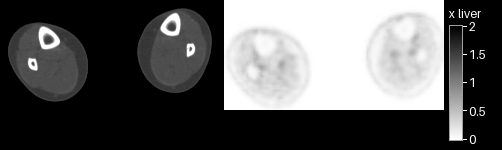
FDG PET/CT, transverse slice (bone window); left: CT; right: PET, darker meaning more uptake.
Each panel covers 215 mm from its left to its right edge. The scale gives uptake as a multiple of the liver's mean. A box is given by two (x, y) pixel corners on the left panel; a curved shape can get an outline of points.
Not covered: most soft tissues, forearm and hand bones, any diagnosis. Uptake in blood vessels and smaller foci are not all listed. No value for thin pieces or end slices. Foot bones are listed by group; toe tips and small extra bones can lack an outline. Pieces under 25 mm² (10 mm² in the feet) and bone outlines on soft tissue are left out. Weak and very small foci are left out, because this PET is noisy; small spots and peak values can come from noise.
Lower legs.
Anatomy and uptake:
Left fibula: (186, 42)-(195, 57)
Right fibula: (27, 57)-(37, 71)
Left tibia: (160, 12)-(181, 37); mean uptake 0.2 times the liver's
Right tibia: (37, 25)-(59, 50); mean uptake 0.2 times the liver's